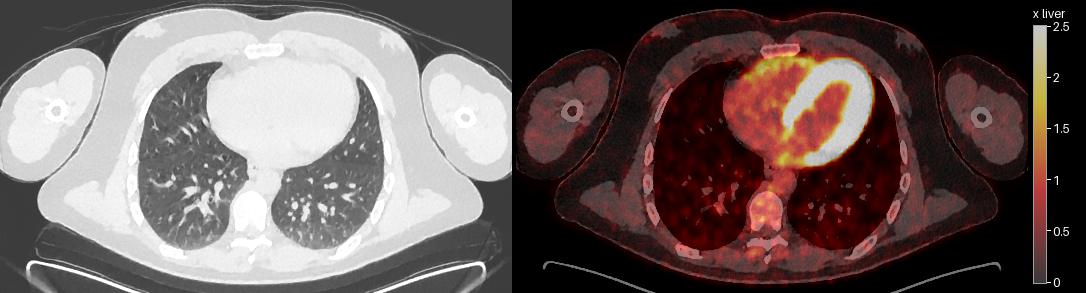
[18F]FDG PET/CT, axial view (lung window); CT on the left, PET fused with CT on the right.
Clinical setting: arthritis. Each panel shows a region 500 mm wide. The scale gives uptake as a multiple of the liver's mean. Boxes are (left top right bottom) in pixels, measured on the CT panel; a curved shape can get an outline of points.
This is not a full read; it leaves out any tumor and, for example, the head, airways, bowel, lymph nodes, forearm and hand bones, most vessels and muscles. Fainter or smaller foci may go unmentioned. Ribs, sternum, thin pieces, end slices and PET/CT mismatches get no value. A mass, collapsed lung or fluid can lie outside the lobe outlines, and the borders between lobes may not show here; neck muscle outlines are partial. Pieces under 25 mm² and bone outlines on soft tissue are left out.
Thoracic level.
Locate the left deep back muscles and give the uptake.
At (257 246 302 267); mean uptake 0.4 times the liver's.
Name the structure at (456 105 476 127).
Left humerus, mean uptake 0.1 times the liver's.
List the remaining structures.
Right middle lobe: (138 61 220 163); mean uptake 0.2 times the liver's
Left upper lobe: (318 79 384 167); mean uptake 0.2 times the liver's
Aorta: (256 170 280 193); mean uptake 0.8 times the liver's
Right deep back muscles: (206 246 247 267); mean uptake 0.6 times the liver's
Right humerus: (44 99 66 121); mean uptake 0.3 times the liver's
Left lower lobe: (272 161 384 249); mean uptake 0.3 times the liver's
Right ribs: (138 86 156 121) and (129 142 136 164) and (127 174 136 191) and (131 202 142 224) and (158 243 182 258)
Left atrium: (257 129 293 162); mean uptake 1.1 times the liver's
Right atrium: (209 82 268 148); mean uptake 0.8 times the liver's
Right ventricle: (235 59 319 118); mean uptake 1.2 times the liver's
Right lower lobe: (136 144 248 249); mean uptake 0.3 times the liver's
Myocardium: outline 320,66 337,66 350,77 354,89 353,111 347,127 330,147 314,155 300,156 300,149 322,140 340,119 346,99 341,80 333,73 312,79 293,104 277,117 274,125 269,117 292,83; over 2.5 x liver, where the scale ends
Sternum: (244 43 284 57)
Left ribs: (363 76 382 111) and (385 139 390 162) and (385 172 393 191) and (371 199 384 222) and (332 234 362 258)
Vertebrae (parts of two levels): (233 191 266 230) and (232 237 269 250) and (249 256 254 263); mean uptake 1.0 times the liver's
Left ventricle: (275 74 345 150); mean uptake 1.4 times the liver's